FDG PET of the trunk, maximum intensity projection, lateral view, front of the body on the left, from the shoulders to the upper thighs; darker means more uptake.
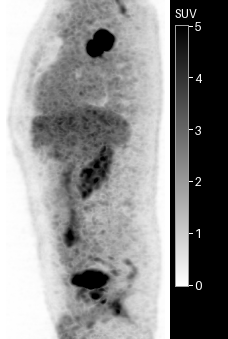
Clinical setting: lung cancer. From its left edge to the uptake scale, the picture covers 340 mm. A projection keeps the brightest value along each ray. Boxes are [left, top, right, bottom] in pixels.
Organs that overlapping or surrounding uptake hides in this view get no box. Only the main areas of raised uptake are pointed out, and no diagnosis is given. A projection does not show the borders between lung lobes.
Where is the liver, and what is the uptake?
At [29, 104, 131, 171]; around SUV 3.1 as projected.
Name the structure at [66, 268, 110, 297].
Bladder, peak above the display maximum of SUV 5.
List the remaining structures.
Kidney region: [68, 142, 115, 201]; peak above the display maximum of SUV 5
Heart: [31, 64, 103, 114]; SUV up to 3.7 here
There is a focus of increased uptake at the level of the chest (peak above the display maximum of SUV 5), at [93, 28, 114, 50]. A focus of increased uptake lies at the level of the pelvis, at [86, 284, 99, 289]; peak above the display maximum of SUV 5.
Further increased uptake at [63, 227, 76, 246] and [110, 301, 120, 315] (brightest of these: peak above the display maximum of SUV 5) lies outside the named organs, though on this projection it may overlap them. There is also increased uptake at [88, 289, 102, 299] on this projection (peak above the display maximum of SUV 5).